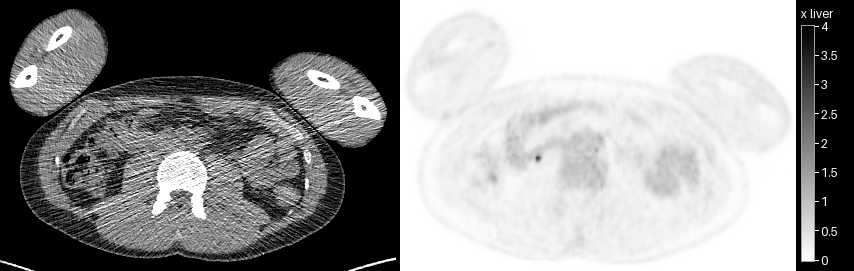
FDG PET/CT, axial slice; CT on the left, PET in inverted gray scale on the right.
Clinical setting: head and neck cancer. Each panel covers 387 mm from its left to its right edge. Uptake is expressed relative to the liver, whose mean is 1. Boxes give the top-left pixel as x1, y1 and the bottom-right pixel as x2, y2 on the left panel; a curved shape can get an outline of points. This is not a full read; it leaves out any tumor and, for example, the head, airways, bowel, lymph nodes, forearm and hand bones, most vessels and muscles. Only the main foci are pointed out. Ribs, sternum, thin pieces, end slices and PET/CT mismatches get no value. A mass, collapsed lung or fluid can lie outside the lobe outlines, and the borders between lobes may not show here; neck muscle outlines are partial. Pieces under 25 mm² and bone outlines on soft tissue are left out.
Abdominal level.
The left deep back muscles are at x1=186 y1=210 x2=256 y2=250, mean uptake 0.2 times the liver's. Right deep back muscles, x1=100 y1=207 x2=173 y2=249, mean uptake 0.2 times the liver's. Left psoas x1=207 y1=156 x2=240 y2=201: mean uptake 0.2 times the liver's. The right psoas is at x1=123 y1=154 x2=156 y2=196, mean uptake 0.3 times the liver's. Vertebrae (parts of two levels) x1=152 y1=151 x2=206 y2=218 and x1=192 y1=207 x2=196 y2=214: mean uptake 0.8 times the liver's.